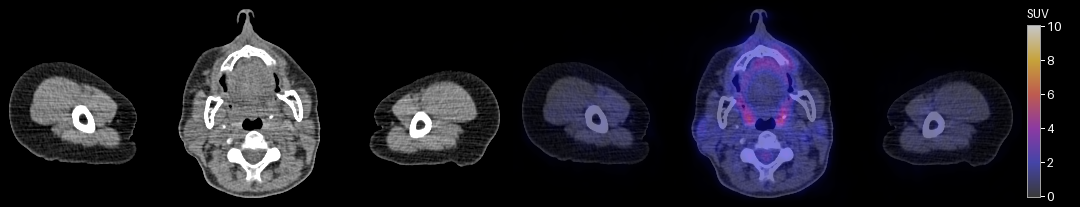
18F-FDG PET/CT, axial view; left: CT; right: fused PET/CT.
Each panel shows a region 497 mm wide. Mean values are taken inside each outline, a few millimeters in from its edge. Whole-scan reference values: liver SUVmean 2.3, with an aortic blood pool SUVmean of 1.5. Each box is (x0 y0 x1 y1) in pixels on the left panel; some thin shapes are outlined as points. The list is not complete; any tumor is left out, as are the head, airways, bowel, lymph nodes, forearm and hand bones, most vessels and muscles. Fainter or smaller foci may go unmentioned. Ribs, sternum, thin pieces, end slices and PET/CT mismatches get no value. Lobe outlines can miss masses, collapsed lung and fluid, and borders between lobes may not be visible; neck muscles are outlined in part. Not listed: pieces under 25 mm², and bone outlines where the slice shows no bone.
Level of the upper cervical spine.
Left humerus, (409 112 430 138), mean SUV 0.9. Right humerus, (72 105 94 133), mean SUV 0.8. The cervical vertebrae (parts of two levels) are at (246 131 262 145) and outline 272,147 279,151 279,157 271,160 259,172 260,181 246,179 248,172 245,167 228,157 231,149 237,149 249,164 256,164, mean SUV 2.0.
Focal uptake at the level of the upper neck, right of the midline, in front of the spine, at (224 98 241 124): SUV up to 4.8 here. Focal uptake at the level of the upper neck, left of the midline, in front of the spine, at (262 106 274 125): SUV up to 4.6 here. A focus of increased uptake lies at the level of the upper neck, over 4 cm in front of the spine, near the midline, at (243 59 260 67); SUV up to 3.4 here.